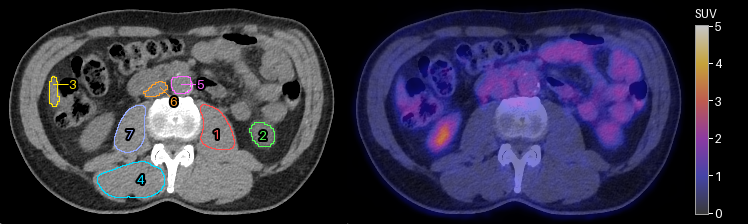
18F-FDG PET/CT, axial view; CT on the left, PET fused with CT on the right.
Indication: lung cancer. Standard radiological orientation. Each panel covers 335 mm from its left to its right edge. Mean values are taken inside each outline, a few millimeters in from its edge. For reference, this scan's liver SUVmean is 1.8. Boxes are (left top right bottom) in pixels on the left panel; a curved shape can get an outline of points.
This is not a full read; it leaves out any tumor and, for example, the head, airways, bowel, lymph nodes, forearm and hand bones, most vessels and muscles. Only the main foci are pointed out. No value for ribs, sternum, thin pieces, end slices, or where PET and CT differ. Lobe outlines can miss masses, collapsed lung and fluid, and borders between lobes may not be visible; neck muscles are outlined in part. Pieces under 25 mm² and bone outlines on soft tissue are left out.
Abdominal level.
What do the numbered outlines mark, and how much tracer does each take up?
1: left psoas, SUVmean 0.6
2: left kidney
3: liver
4: right deep back muscles, SUVmean 0.6
5: aorta, SUVmean 1.5, below the liver
6: inferior vena cava
7: right psoas, SUVmean 0.6
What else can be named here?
Right kidney: (80 113 113 149); SUVmean 2.4, above the liver
Left deep back muscles: (179 158 247 199); SUVmean 0.5
Vertebrae (parts of two levels): (149 97 199 135) and (151 144 162 163) and (185 145 193 163) and outline 160,150 163,150 171,160 182,151 188,155 186,165 180,162 176,165 171,192 168,191 166,164 163,161 156,163 156,156; SUVmean 1.2